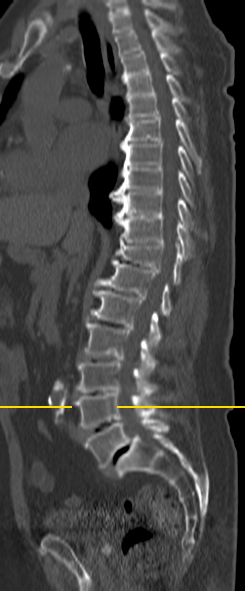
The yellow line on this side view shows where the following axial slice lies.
Level: L4.
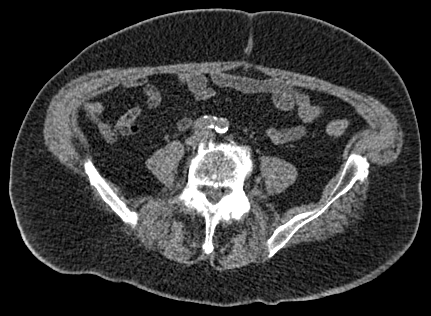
Transverse CT slice, soft-tissue window.
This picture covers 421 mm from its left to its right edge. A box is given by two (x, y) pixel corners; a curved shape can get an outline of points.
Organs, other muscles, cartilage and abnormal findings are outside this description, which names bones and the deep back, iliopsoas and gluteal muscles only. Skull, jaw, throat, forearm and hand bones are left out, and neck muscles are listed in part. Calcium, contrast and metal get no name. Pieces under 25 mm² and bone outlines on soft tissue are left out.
[{"structure": "L4 vertebra", "location": "(177, 145)-(250, 251)"}, {"structure": "part of L5", "location": "(236, 198)-(247, 216)"}, {"structure": "left ilium", "location": "outline (353, 152) (366, 158) (369, 165) (366, 177) (357, 180) (324, 213) (297, 228) (272, 256) (268, 256) (267, 242) (274, 231) (294, 215) (321, 206) (339, 182) (345, 163)"}, {"structure": "right ilium", "location": "outline (86, 158) (125, 207) (135, 212) (136, 224) (133, 227) (123, 221) (91, 184) (90, 177) (83, 170)"}, {"structure": "left deep back muscles", "location": "(217, 223)-(262, 267)"}, {"structure": "right deep back muscles", "location": "(139, 205)-(201, 259)"}, {"structure": "left gluteus medius", "location": "outline (357, 183) (366, 189) (363, 204) (343, 230) (319, 241) (291, 244) (303, 226) (321, 217)"}, {"structure": "right gluteus medius", "location": "(88, 189)-(107, 211)"}, {"structure": "left psoas", "location": "(260, 157)-(295, 193)"}, {"structure": "left iliacus", "location": "(327, 172)-(339, 190)"}, {"structure": "right psoas", "location": "(151, 143)-(182, 185)"}]